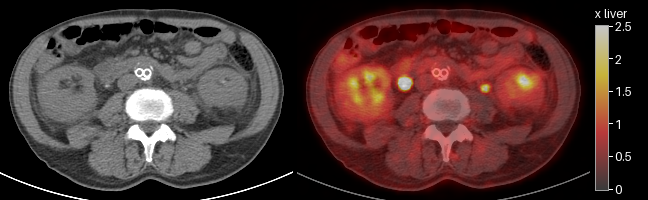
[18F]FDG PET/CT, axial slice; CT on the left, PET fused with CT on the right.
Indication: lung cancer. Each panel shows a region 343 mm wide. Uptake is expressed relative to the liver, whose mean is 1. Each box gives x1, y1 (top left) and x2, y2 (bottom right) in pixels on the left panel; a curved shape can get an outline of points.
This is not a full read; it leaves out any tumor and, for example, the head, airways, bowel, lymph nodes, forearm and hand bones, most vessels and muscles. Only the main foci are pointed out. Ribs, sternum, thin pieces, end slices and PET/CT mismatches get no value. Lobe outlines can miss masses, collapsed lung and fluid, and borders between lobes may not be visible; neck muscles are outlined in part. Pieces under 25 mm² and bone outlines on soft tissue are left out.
Abdominal level.
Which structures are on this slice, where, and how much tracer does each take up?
The left kidney is at x1=197 y1=68 x2=246 y2=105, mean uptake 1.1 times the liver's. The right kidney is at x1=37 y1=65 x2=95 y2=119, mean uptake 1.2 times the liver's. Aorta, x1=135 y1=64 x2=150 y2=79, mean uptake 0.9 times the liver's. Inferior vena cava, x1=118 y1=74 x2=136 y2=88, mean uptake 0.7 times the liver's. Left deep back muscles, x1=156 y1=138 x2=207 y2=174, mean uptake 0.5 times the liver's. Right deep back muscles x1=90 y1=138 x2=142 y2=177: mean uptake 0.5 times the liver's. The left psoas is at x1=173 y1=92 x2=196 y2=122, mean uptake 0.3 times the liver's. The right psoas is at x1=99 y1=94 x2=122 y2=123, mean uptake 0.5 times the liver's. Vertebrae (parts of two levels): x1=126 y1=89 x2=172 y2=120 and x1=161 y1=124 x2=175 y2=140 and x1=125 y1=125 x2=137 y2=138 and outline 135,130 139,130 147,138 158,130 162,130 167,136 164,141 159,139 154,143 149,161 146,159 143,143 131,136.
On PET there is increased uptake at x1=186 y1=86 x2=190 y2=90 and x1=222 y1=76 x2=232 y2=85, in or next to the left kidney (brightest of these: peak above 2.5 times the liver's mean, the top of the scale). Increased uptake in or close to the right kidney lies at x1=69 y1=75 x2=75 y2=80; peak uptake 2.3 times the liver's mean.
There is also increased uptake at x1=101 y1=77 x2=114 y2=89 (peak above 2.5 times the liver's mean, the top of the scale).